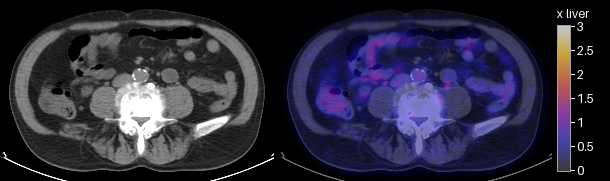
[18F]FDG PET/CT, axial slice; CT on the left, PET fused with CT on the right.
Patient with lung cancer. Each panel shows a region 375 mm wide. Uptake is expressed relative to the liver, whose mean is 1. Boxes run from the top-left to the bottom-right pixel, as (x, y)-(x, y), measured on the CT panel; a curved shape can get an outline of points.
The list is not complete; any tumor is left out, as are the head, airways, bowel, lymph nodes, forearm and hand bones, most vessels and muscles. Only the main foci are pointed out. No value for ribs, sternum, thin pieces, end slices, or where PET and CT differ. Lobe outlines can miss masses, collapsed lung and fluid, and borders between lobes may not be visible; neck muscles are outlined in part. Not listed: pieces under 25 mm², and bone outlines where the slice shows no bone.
Lower abdomen, at the iliac crests.
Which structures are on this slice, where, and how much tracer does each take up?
The aorta is at (134, 70)-(146, 79). IVC at (117, 74)-(130, 81). The left paraspinal muscles are at (147, 134)-(188, 162), about 0.3 x liver. The right paraspinal muscles are at (92, 132)-(135, 162), about 0.3 x liver. The left psoas muscle is at (165, 86)-(191, 116), about 0.2 x liver. Right psoas muscle (91, 87)-(114, 118): about 0.3 x liver. The left iliac bone is at (196, 117)-(227, 133). Vertebrae (parts of two levels) (134, 98)-(152, 106) and outline (133, 98) (133, 102) (141, 107) (156, 106) (158, 100) (160, 116) (164, 119) (175, 120) (167, 122) (157, 130) (150, 124) (144, 126) (140, 133) (141, 152) (138, 150) (139, 133) (133, 124) (121, 129) (116, 121) (105, 119) (120, 118) (125, 101) and (125, 126)-(134, 134) and (143, 126)-(153, 138): about 0.6 x liver.